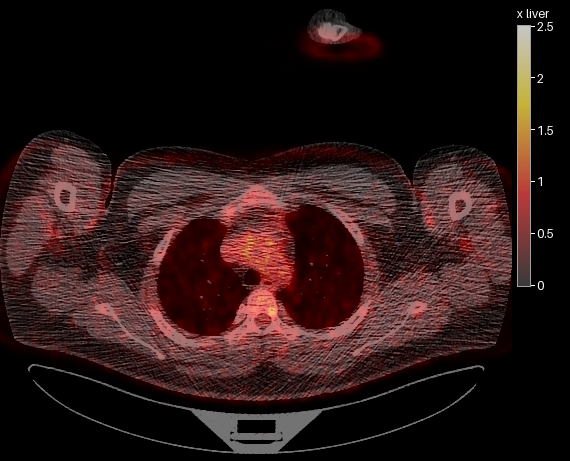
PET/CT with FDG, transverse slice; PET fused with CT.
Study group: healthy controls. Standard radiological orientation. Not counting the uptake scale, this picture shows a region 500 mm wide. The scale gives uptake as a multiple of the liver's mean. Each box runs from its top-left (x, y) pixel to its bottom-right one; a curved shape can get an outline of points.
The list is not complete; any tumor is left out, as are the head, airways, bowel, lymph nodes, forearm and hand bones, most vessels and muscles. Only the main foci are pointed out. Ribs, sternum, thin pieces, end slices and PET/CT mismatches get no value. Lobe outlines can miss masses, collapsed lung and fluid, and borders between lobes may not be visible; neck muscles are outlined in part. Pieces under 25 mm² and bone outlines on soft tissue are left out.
The slice passes through the chest.
| Structure | Location | Uptake |
|---|---|---|
| left upper lobe | (278, 209) to (361, 328) | mean uptake 0.3 times the liver's |
| right upper lobe | (159, 223) to (246, 334) | mean uptake 0.3 times the liver's |
| aorta | (259, 254) to (272, 264) | - |
| left deep back muscles | (266, 333) to (300, 358) | mean uptake 0.5 times the liver's |
| right deep back muscles | (226, 333) to (259, 362) | mean uptake 0.4 times the liver's |
| left humerus | (448, 190) to (471, 220) | mean uptake 0.4 times the liver's |
| right humerus | (54, 181) to (76, 213) | mean uptake 0.3 times the liver's |
| left scapula | outline (414, 301) (422, 302) (426, 307) (410, 314) (393, 333) (365, 346) (357, 354) (354, 354) (356, 349) (375, 341) (397, 327) (405, 318) (410, 304) | - |
| right scapula | outline (101, 303) (108, 303) (120, 323) (130, 334) (152, 346) (163, 357) (159, 357) (149, 347) (130, 337) (112, 316) (97, 310) (95, 306) | - |
| sternum | (224, 185) to (283, 215) | - |
| vertebra | outline (258, 292) (273, 296) (276, 315) (293, 329) (294, 338) (286, 337) (277, 329) (266, 331) (272, 318) (267, 312) (258, 312) (253, 321) (259, 331) (249, 329) (240, 338) (229, 340) (231, 332) (248, 317) (249, 296) | mean uptake 0.9 times the liver's |
| right ribs | (152, 235) to (170, 265) and (235, 308) to (244, 322) and outline (152, 312) (159, 312) (163, 321) (180, 335) (208, 345) (194, 346) (175, 342) (160, 328) (154, 318) (157, 313) and (212, 336) to (219, 343) | - |
| left ribs | (332, 210) to (362, 245) and outline (365, 304) (367, 308) (364, 315) (345, 334) (333, 337) (298, 334) (293, 327) (316, 334) (328, 333) (328, 330) (348, 321) | - |